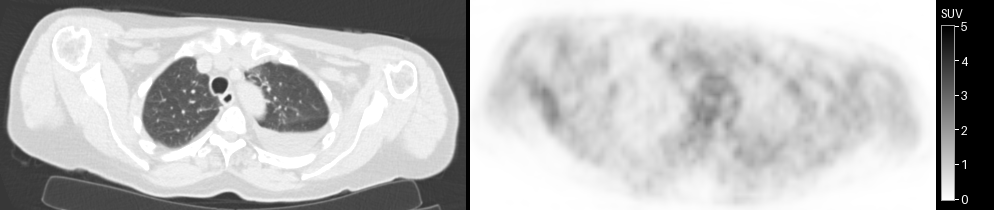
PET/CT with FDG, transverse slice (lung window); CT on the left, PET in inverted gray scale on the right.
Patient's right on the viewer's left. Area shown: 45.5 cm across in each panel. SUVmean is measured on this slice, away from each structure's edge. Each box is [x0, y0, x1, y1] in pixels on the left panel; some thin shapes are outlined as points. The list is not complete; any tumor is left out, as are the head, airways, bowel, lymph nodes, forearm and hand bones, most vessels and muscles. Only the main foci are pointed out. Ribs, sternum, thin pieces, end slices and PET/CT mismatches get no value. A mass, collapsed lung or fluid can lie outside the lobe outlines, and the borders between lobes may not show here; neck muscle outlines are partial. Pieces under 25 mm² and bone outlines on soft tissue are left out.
The slice passes through the chest.
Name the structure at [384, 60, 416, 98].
Left humerus, SUVmean about 0.8.
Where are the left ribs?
At [280, 52, 297, 66] and [320, 82, 331, 100] and [330, 115, 337, 127] and [323, 133, 334, 147] and [255, 147, 312, 167].
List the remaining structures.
Aorta: [241, 87, 262, 111]
Right deep back muscles: [195, 150, 222, 171]; SUVmean about 0.9
Sternum: [218, 29, 235, 43] and [241, 33, 257, 44]
Left scapula: outline 376,92 386,99 379,118 362,129 352,149 333,165 303,178 304,174 322,168 351,146 364,111; SUVmean about 1.1
Right ribs: [175, 44, 192, 58] and [138, 79, 151, 97] and [135, 118, 140, 132] and outline 211,130 213,132 209,138 193,154 172,159 164,158 169,153 193,144 and [141, 141, 154, 152]
Left clavicle: [252, 37, 279, 58]; SUVmean about 1.0
Vertebrae (parts of two levels): [218, 107, 245, 132] and [212, 135, 220, 138] and outline 210,139 223,139 229,144 243,141 245,144 229,155 226,164 221,148 216,143 212,143 and [198, 147, 209, 155]; SUVmean about 2.0
Right humerus: [52, 26, 91, 71]; SUVmean about 0.7
Left upper lobe: [244, 62, 328, 138]; SUVmean about 0.7
Right upper lobe: [143, 58, 222, 147]; SUVmean about 0.5
Left deep back muscles: [232, 150, 259, 171]; SUVmean about 0.8
Right clavicle: [199, 33, 221, 51]
Right scapula: outline 94,64 99,65 112,127 121,143 146,162 146,168 119,145 104,109 88,94 81,75; SUVmean about 1.0